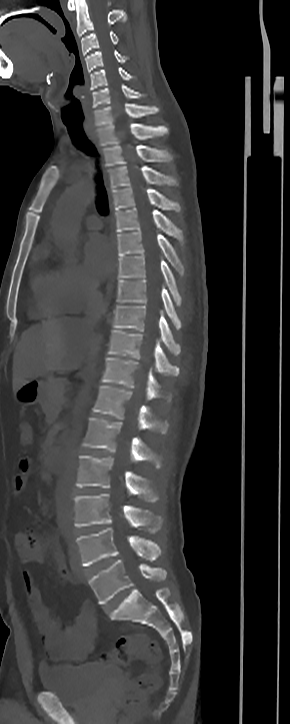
CT, side view through the middle of the spine, bone window.
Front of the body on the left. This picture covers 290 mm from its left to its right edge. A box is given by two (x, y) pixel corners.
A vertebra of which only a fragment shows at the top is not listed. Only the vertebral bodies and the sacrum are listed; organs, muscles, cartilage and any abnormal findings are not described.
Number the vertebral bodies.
Vertebral levels from the top down:
- C2: (75, 0)-(94, 35) (cut by the top edge)
- C3: (81, 33)-(98, 48)
- C4: (86, 51)-(103, 65)
- C5: (92, 70)-(105, 83)
- C6: (93, 88)-(110, 101)
- C7: (95, 107)-(111, 121)
- T1: (99, 124)-(116, 142)
- T2: (105, 144)-(122, 163)
- T3: (111, 166)-(128, 185)
- T4: (114, 186)-(133, 205)
- T5: (117, 209)-(139, 227)
- T6: (118, 231)-(142, 252)
- T7: (118, 254)-(144, 275)
- T8: (118, 280)-(146, 299)
- T9: (114, 304)-(144, 326)
- T10: (110, 330)-(142, 353)
- T11: (105, 356)-(136, 383)
- T12: (95, 384)-(129, 417)
- L1: (86, 418)-(119, 448)
- L2: (78, 456)-(111, 485)
- L3: (75, 492)-(110, 525)
- L4: (78, 528)-(116, 563)
- L5: (90, 560)-(130, 600)
- Sacrum and coccyx: (109, 588)-(192, 711)